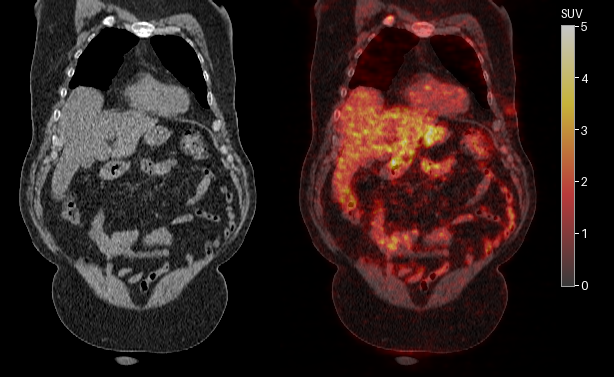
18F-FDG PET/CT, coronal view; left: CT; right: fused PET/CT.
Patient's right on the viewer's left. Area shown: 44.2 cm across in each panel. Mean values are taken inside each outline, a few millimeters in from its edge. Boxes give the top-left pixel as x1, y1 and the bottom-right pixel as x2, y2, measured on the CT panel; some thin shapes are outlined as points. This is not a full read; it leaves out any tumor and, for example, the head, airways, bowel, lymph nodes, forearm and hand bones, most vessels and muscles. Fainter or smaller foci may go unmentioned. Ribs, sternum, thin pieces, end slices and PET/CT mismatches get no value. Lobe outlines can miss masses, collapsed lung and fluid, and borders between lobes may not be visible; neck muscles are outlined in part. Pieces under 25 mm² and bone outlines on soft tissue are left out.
The plane lies in the front part of the trunk.
Gallbladder, x1=82 y1=158 x2=93 y2=168, mean SUV 1.1. Liver, x1=51 y1=86 x2=157 y2=198, mean SUV 2.3. The middle lobe of the right lung is at x1=69 y1=64 x2=117 y2=89, mean SUV 0.6. Upper lobe of the left lung x1=151 y1=36 x2=207 y2=108: mean SUV 0.3. The upper lobe of the right lung is at x1=77 y1=28 x2=137 y2=68, mean SUV 0.4. Stomach with its contents x1=100 y1=159 x2=129 y2=179 and x1=143 y1=126 x2=170 y2=147: mean SUV 2.6; in or next to it: peak above the display maximum of SUV 5. The heart muscle is at x1=161 y1=84 x2=189 y2=113, mean SUV 1.6. Left ventricle: x1=174 y1=96 x2=184 y2=106. The right ventricle is at x1=124 y1=71 x2=174 y2=115, mean SUV 1.4. The portal or splenic vein is at x1=108 y1=135 x2=114 y2=138. Sternum: x1=132 y1=23 x2=153 y2=37. The right ribs are at x1=103 y1=17 x2=110 y2=23 and x1=88 y1=34 x2=93 y2=40 and x1=75 y1=51 x2=81 y2=57 and x1=68 y1=69 x2=73 y2=76 and x1=61 y1=88 x2=65 y2=97 and x1=54 y1=111 x2=59 y2=119. Left ribs at x1=185 y1=39 x2=192 y2=46 and x1=197 y1=54 x2=202 y2=61 and x1=203 y1=71 x2=207 y2=80 and x1=207 y1=92 x2=211 y2=104.